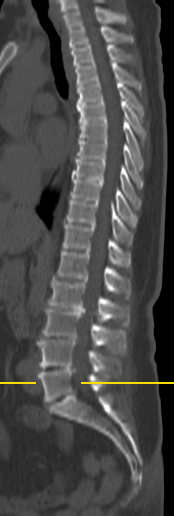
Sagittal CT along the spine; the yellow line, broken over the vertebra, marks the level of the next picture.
The slice is at L5.
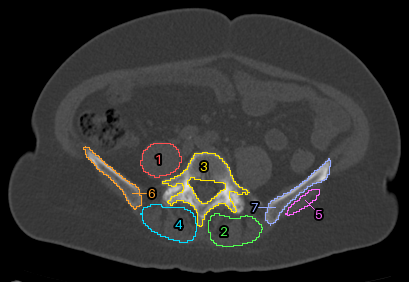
Transverse CT slice, bone window.
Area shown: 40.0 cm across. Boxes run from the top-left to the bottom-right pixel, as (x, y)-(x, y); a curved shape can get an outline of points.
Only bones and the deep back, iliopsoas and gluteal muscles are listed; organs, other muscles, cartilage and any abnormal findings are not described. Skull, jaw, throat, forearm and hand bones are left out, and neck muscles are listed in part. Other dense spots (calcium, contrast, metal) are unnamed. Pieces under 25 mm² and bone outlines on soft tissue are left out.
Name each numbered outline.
1: right psoas muscle
2: left paraspinal muscles
3: L5
4: right paraspinal muscles
5: left gluteus medius
6: right iliac bone
7: left iliac bone
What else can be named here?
Right gluteus medius: (97, 173)-(122, 199)
Left psoas muscle: (234, 147)-(270, 185)